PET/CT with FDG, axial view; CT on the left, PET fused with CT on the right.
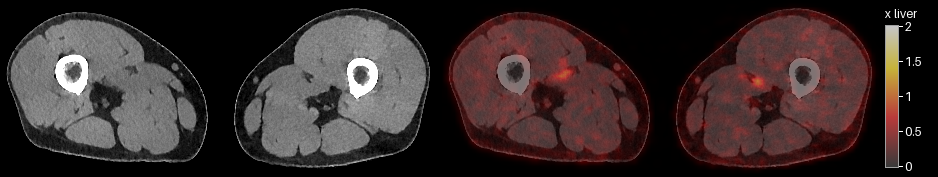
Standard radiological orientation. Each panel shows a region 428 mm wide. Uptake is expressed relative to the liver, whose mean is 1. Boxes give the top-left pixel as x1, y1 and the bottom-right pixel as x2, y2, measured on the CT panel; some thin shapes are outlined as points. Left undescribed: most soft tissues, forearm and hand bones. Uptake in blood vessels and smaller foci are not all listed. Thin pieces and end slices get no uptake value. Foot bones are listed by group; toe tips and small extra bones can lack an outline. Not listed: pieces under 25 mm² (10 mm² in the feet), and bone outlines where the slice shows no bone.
Thighs.
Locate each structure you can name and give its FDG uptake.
[{"structure": "left femur", "location": "x1=348 y1=56 x2=377 y2=98", "uptake": "mean uptake 0.1 times the liver's"}, {"structure": "right femur", "location": "x1=54 y1=53 x2=89 y2=93", "uptake": "mean uptake 0.1 times the liver's"}]